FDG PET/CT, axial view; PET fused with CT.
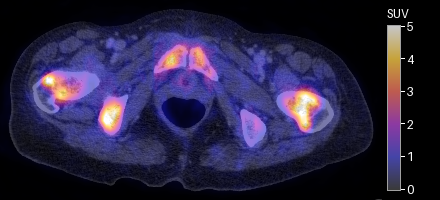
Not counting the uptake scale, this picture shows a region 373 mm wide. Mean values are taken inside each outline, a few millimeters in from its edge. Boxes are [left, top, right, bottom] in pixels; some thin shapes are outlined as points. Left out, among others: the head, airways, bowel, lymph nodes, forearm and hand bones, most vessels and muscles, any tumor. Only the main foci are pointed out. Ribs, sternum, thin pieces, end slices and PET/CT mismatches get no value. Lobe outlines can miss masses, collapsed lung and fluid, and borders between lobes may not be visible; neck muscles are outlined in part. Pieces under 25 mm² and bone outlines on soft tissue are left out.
Pelvis.
On this slice:
- Right femoral artery: [107, 38, 114, 46]
- Left gluteus maximus: [204, 137, 320, 170]; SUVmean about 0.6
- Right gluteus maximus: [58, 123, 162, 163]; SUVmean about 0.6
- Left iliopsoas: [275, 66, 297, 85]; SUVmean about 1.0
- Right iliopsoas: [75, 44, 102, 63]; SUVmean about 0.8
- Left ischium: [241, 109, 266, 147]; SUVmean about 1.4
- Left pubic bone: [190, 45, 216, 81]; SUVmean about 2.9
- Right ischium: [98, 94, 126, 135]; SUVmean about 4.2
- Right pubic bone: [153, 43, 187, 73]; SUVmean about 3.3
- Left femur: [276, 90, 333, 132]; SUVmean about 1.6 outside the focus
- Right femur: [33, 70, 100, 113]; SUVmean about 2.1
There is a focus of increased uptake in the left femur (peak over SUV 5, where the scale ends), at [297, 95, 311, 116].